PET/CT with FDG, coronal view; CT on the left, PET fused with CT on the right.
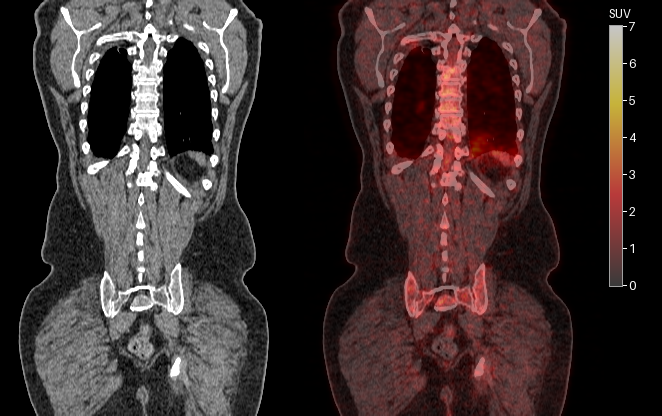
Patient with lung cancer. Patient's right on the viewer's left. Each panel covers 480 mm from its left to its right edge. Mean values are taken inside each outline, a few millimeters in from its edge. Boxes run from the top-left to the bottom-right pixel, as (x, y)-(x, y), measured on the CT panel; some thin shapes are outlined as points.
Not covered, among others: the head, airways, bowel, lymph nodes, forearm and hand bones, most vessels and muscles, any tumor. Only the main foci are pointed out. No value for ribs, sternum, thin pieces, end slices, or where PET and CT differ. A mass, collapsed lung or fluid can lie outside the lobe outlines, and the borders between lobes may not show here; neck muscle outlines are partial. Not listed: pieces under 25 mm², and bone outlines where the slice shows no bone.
The plane lies in the back part of the trunk.
[{"structure": "lower lobe of the left lung", "location": "(164, 45)-(212, 155)", "uptake": "mean SUV 1.0"}, {"structure": "lower lobe of the right lung", "location": "(88, 58)-(130, 156)", "uptake": "mean SUV 0.7"}, {"structure": "upper lobe of the left lung", "location": "(177, 39)-(196, 53)"}, {"structure": "upper lobe of the right lung", "location": "(100, 49)-(124, 65)"}, {"structure": "spleen", "location": "(190, 154)-(203, 164)"}, {"structure": "left paraspinal muscles", "location": "(145, 178)-(190, 284) and (152, 2)-(172, 31)", "uptake": "mean SUV 0.8"}, {"structure": "right paraspinal muscles", "location": "(87, 165)-(137, 289) and (124, 6)-(144, 31)", "uptake": "mean SUV 0.8"}, {"structure": "left gluteus maximus", "location": "(186, 281)-(244, 415)", "uptake": "mean SUV 0.7"}, {"structure": "right gluteus maximus", "location": "(38, 275)-(118, 415)", "uptake": "mean SUV 0.6"}, {"structure": "left gluteus medius", "location": "(184, 272)-(191, 293)"}, {"structure": "left iliac bone", "location": "(168, 264)-(182, 314)", "uptake": "mean SUV 1.9"}, {"structure": "left ischium", "location": "(170, 358)-(179, 376)"}, {"structure": "right iliac bone", "location": "(100, 272)-(114, 316)", "uptake": "mean SUV 2.0"}, {"structure": "sacrum", "location": "outline (138, 277) (141, 279) (140, 284) (145, 287) (147, 285) (155, 289) (165, 287) (169, 305) (168, 310) (162, 304) (153, 301) (147, 288) (139, 288) (131, 291) (125, 301) (119, 305) (116, 314) (111, 316) (112, 302) (119, 297) (119, 292) (125, 292) (137, 287) (140, 284) and (131, 296)-(151, 310)", "uptake": "mean SUV 2.0"}, {"structure": "left scapula", "location": "outline (231, 9) (235, 9) (235, 16) (224, 28) (221, 36) (226, 49) (228, 64) (228, 83) (226, 91) (222, 91) (227, 80) (225, 52) (218, 32) (209, 27) (207, 29) (204, 22) (208, 26) (221, 28) (227, 20)"}, {"structure": "right scapula", "location": "outline (61, 7) (67, 9) (74, 29) (79, 32) (99, 24) (98, 27) (90, 29) (88, 33) (82, 33) (78, 37) (78, 51) (75, 54) (73, 64) (78, 85) (74, 83) (71, 70) (78, 39) (70, 24) (65, 21)"}, {"structure": "vertebrae (parts of 17 levels)", "location": "(145, 0)-(151, 6) and (145, 13)-(149, 20) and (145, 24)-(154, 33) and (129, 32)-(146, 46) and (152, 34)-(165, 44) and (138, 43)-(143, 57) and (153, 45)-(158, 65) and (137, 66)-(157, 80) and (136, 82)-(157, 96) and (136, 97)-(155, 111) and (136, 114)-(158, 128) and (134, 129)-(141, 140) and (148, 131)-(156, 141) and (129, 144)-(138, 168) and (150, 148)-(156, 160) and (149, 163)-(158, 175) and (126, 167)-(132, 173) and (136, 172)-(152, 185) and (153, 184)-(156, 190) and (138, 193)-(143, 205) and (136, 212)-(144, 228) and (136, 232)-(141, 244) and (138, 251)-(142, 259) and (139, 268)-(143, 269)", "uptake": "mean SUV 2.5"}, {"structure": "right ribs", "location": "(98, 32)-(129, 44) and (128, 47)-(136, 53) and (90, 52)-(99, 63) and (133, 60)-(138, 70) and (86, 69)-(93, 80) and (133, 75)-(135, 83) and (84, 86)-(89, 96) and (82, 103)-(86, 113) and (131, 109)-(133, 117) and (80, 120)-(85, 132) and (128, 124)-(134, 134) and (82, 142)-(89, 153) and (117, 146)-(129, 156) and (88, 161)-(108, 171)"}, {"structure": "left ribs", "location": "(186, 26)-(190, 29) and (166, 36)-(177, 40) and (198, 43)-(207, 53) and (159, 47)-(166, 55) and (205, 60)-(212, 68) and (158, 60)-(162, 70) and (208, 75)-(213, 85) and (211, 90)-(216, 100) and (211, 109)-(216, 121) and (157, 126)-(160, 134) and (213, 129)-(218, 140) and (158, 148)-(163, 155) and (210, 156)-(216, 166) and outline (167, 172) (176, 180) (180, 186) (187, 191) (188, 194) (184, 194) (183, 192) (178, 190) (176, 186) (170, 183) (167, 179) and (202, 178)-(210, 188)"}]